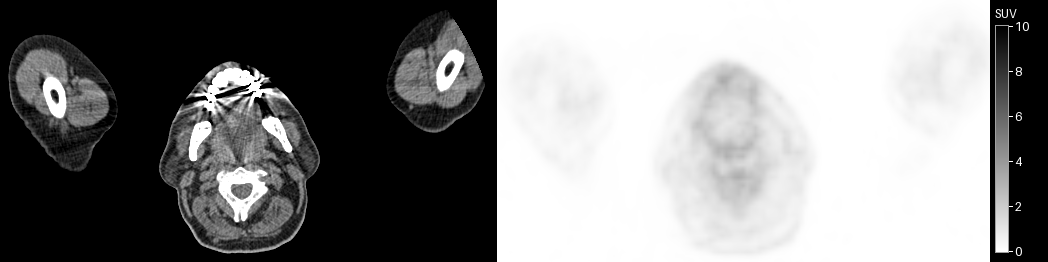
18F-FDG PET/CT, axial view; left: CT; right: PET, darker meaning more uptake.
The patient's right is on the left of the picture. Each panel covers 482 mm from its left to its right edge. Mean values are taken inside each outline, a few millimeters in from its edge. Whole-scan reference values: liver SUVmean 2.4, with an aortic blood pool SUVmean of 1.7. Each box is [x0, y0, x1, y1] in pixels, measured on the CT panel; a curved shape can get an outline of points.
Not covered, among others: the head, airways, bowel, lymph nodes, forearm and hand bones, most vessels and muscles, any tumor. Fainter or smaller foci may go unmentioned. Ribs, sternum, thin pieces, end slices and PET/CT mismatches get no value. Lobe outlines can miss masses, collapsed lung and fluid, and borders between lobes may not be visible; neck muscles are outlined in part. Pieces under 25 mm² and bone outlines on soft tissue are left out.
Level of the upper cervical spine.
[{"structure": "left humerus", "location": "[437, 48, 463, 89]", "uptake": "SUVmean 0.6"}, {"structure": "right humerus", "location": "[43, 74, 65, 116]", "uptake": "SUVmean 0.4"}, {"structure": "cervical vertebra", "location": "[217, 167, 270, 220]", "uptake": "SUVmean 2.5"}]